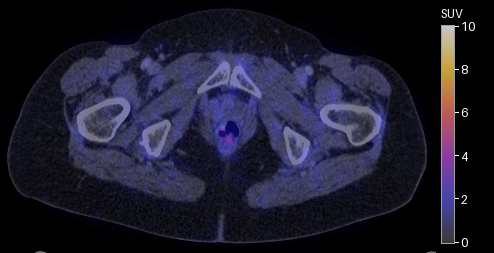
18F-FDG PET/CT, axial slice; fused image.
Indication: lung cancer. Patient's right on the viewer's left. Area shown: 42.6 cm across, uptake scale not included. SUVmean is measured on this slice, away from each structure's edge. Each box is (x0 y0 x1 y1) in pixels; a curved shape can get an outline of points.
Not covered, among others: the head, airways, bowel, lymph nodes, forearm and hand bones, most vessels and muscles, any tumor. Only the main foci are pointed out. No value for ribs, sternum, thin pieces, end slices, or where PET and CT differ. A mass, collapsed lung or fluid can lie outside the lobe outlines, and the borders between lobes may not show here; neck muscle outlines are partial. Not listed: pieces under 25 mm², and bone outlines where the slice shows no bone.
Pelvis.
Left gluteus maximus, (251 149 377 207), SUVmean 0.8. Right gluteus maximus, (72 145 202 199), SUVmean 0.6. Left iliopsoas, (317 79 340 99), SUVmean 1.1. Right iliopsoas, (114 74 136 96), SUVmean 1.1. The left ischium is at (284 126 310 164), SUVmean 0.8. Left pubic bone (231 63 260 98): SUVmean 1.1. Right ischium, (141 120 170 156), SUVmean 0.7. Right pubic bone (198 60 230 93): SUVmean 1.0. Left femur (319 103 380 144): SUVmean 0.6. Right femur (76 97 129 141): SUVmean 0.6.